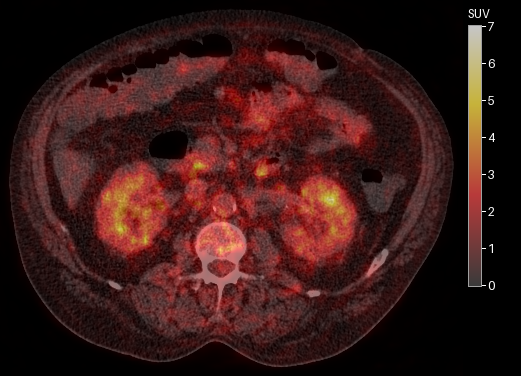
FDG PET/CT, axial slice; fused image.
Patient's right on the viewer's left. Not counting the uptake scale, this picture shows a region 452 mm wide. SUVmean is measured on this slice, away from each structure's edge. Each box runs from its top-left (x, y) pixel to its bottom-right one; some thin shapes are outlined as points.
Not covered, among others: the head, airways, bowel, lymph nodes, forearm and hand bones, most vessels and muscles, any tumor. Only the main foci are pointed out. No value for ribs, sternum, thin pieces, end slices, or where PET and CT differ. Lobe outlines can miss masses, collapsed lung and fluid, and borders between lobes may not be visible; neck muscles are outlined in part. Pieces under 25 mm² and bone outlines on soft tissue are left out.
Abdomen.
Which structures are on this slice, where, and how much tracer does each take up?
Left kidney, (281, 174) to (357, 261), SUVmean 3.0. Right kidney (96, 161) to (166, 250): SUVmean 2.9. Liver at (53, 148) to (94, 206). The pancreas is at (195, 136) to (231, 170), SUVmean 1.6. Aorta, (213, 193) to (235, 215), SUVmean 2.0. The inferior vena cava is at (184, 179) to (208, 198), SUVmean 2.1. Left deep back muscles (225, 281) to (300, 337): SUVmean 0.9. The right deep back muscles are at (135, 284) to (214, 330), SUVmean 1.0. The left psoas is at (252, 230) to (277, 266), SUVmean 1.0. Right psoas, (173, 233) to (191, 266), SUVmean 1.4. Vertebra, (192, 222) to (248, 300), SUVmean 2.5. Right rib: (108, 281) to (120, 287). Left ribs: (367, 248) to (388, 273) and (309, 291) to (318, 295).
On PET there is increased uptake at (320, 192) to (337, 206), in or next to the left kidney (peak SUV 5.9 in this picture). Increased uptake in or close to the right kidney lies at (115, 194) to (125, 218), (115, 222) to (126, 234) and (143, 234) to (146, 243); highest among them: peak SUV 5.4 in this picture.